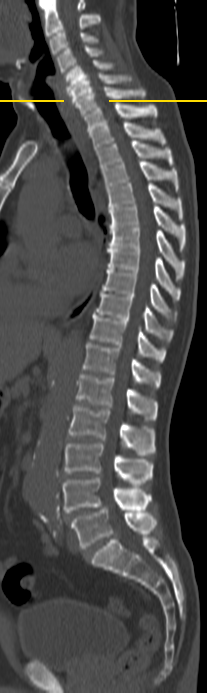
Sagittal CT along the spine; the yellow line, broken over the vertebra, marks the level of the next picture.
The line crosses the C7 vertebral body.
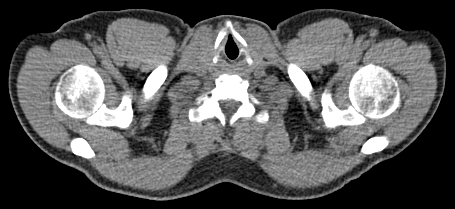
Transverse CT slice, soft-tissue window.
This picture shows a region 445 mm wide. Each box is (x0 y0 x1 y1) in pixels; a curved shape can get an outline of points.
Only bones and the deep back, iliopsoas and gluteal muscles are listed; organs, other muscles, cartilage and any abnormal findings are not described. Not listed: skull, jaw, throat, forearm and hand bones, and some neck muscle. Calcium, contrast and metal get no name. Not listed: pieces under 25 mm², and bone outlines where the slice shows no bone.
Structures:
- Part of C6: (220 74 240 79)
- C7 vertebra: outline 217,79 220,83 248,83 246,93 260,102 248,98 253,113 238,116 231,124 232,116 243,102 236,98 218,98 217,104 211,102 207,106 222,113 223,124 216,115 209,115 204,110 204,102 195,99 213,90
- Part of T1: (189 107 208 121) and (257 111 268 121) and (208 103 219 109)
- Left clavicle: (287 64 311 100)
- Right clavicle: (143 65 167 102)
- Left humerus: (349 64 399 118)
- Right humerus: (55 65 104 119)
- Left scapula: (321 94 367 127) and (362 136 388 153)
- Right scapula: (84 95 132 127) and (70 138 93 158)
- Left deep back muscles (part): (234 119 260 152)
- Right deep back muscles (part): (191 120 219 149)